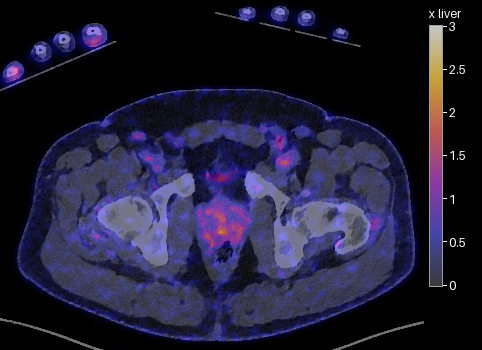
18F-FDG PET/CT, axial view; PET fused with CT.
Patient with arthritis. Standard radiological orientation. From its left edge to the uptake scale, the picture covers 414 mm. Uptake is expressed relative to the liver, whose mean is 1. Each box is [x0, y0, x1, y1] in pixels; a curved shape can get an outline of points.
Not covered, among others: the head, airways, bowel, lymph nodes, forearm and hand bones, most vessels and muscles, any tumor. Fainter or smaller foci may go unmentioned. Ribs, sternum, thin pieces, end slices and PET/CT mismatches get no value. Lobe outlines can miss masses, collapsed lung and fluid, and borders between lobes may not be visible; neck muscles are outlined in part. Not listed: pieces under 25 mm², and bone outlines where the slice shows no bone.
Pelvis.
[{"structure": "left femoral artery", "location": "[290, 152, 299, 165]"}, {"structure": "right femoral artery", "location": "[140, 150, 152, 162]"}, {"structure": "left femoral vein", "location": "[276, 153, 290, 172]", "uptake": "about 1.3 x liver"}, {"structure": "right femoral vein", "location": "[151, 155, 164, 171]"}, {"structure": "left gluteus maximus", "location": "outline 383,237 389,238 392,246 389,265 379,279 355,293 319,308 262,322 243,323 234,314 234,298 245,290 263,284 290,283 326,272 364,254", "uptake": "about 0.2 x liver"}, {"structure": "right gluteus maximus", "location": "outline 56,240 80,260 109,274 134,283 167,284 189,290 201,304 198,319 192,323 174,323 147,314 129,313 63,285 46,266 46,250", "uptake": "about 0.2 x liver"}, {"structure": "right gluteus medius", "location": "[56, 186, 85, 253]", "uptake": "about 0.3 x liver"}, {"structure": "left iliopsoas muscle", "location": "[307, 149, 338, 194]", "uptake": "about 0.2 x liver"}, {"structure": "right iliopsoas muscle", "location": "[108, 149, 141, 185]", "uptake": "about 0.2 x liver"}, {"structure": "left ischium", "location": "[274, 220, 306, 268]", "uptake": "about 0.3 x liver"}, {"structure": "left pubis", "location": "outline 224,171 256,172 283,195 286,201 282,210 278,210 277,200 271,194 252,198 237,182 224,181", "uptake": "about 0.6 x liver"}, {"structure": "right acetabulum, superior pubic ramus and ischium", "location": "outline 192,171 201,174 208,171 217,178 204,178 190,196 171,194 168,197 165,203 167,261 157,267 149,264 132,240 147,231 152,223 160,221 152,195", "uptake": "about 0.4 x liver"}, {"structure": "left femur", "location": "[292, 200, 371, 253]", "uptake": "about 0.2 x liver"}, {"structure": "right femur", "location": "[80, 195, 151, 239]", "uptake": "about 0.2 x liver"}]